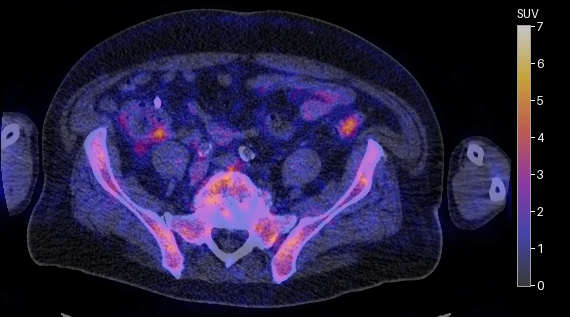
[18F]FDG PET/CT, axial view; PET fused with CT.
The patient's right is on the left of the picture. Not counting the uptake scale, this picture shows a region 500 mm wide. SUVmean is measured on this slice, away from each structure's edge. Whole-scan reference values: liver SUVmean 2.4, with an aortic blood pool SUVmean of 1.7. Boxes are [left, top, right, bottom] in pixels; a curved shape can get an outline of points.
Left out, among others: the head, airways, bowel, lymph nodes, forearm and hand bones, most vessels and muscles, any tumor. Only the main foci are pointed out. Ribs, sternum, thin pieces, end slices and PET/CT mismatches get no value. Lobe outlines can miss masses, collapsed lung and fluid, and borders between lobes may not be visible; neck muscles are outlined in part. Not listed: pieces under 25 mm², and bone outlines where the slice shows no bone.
Pelvis.
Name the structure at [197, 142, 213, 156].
Right iliac artery.
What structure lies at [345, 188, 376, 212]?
Left gluteus minimus.
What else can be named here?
Left iliacus: outline 355,142 364,142 367,153 353,183 325,209 304,212 304,202 341,172; SUVmean about 1.1
Right gluteus minimus: [87, 170, 100, 189]
Left ilium: outline 369,139 382,148 382,156 371,173 370,189 359,200 335,213 300,247 294,261 296,270 277,283 272,275 271,262 278,248 301,217 323,213 351,187 365,163; SUVmean about 2.8
Right deep back muscles: [188, 251, 220, 280]; SUVmean about 0.5
Right psoas: [154, 142, 187, 178]; SUVmean about 1.2
Right ilium: outline 100,127 105,127 106,152 117,183 138,205 162,216 163,223 173,234 183,258 179,278 163,266 160,245 140,217 97,180 84,141; SUVmean about 2.7
Left iliac vein: [217, 153, 239, 167]
Left deep back muscles: [234, 254, 267, 281]; SUVmean about 0.8
Right iliac vein: [189, 161, 207, 180]; SUVmean about 2.0, below the liver
Right gluteus maximus: [123, 250, 156, 267]
Right iliacus: outline 112,151 116,151 124,174 134,177 149,193 159,197 162,201 159,209 138,203 121,187 112,170; SUVmean about 1.0
Left gluteus medius: outline 386,176 393,179 399,197 399,223 393,232 373,240 341,244 307,260 303,258 304,248 329,225 367,207 380,192; SUVmean about 0.9
Left gluteus maximus: [303, 253, 356, 273]; SUVmean about 0.3
Right gluteus medius: outline 78,176 148,231 159,248 157,253 144,252 113,233 101,232 81,223 71,209 71,185; SUVmean about 1.0
Left psoas: [281, 150, 319, 189]; SUVmean about 1.1
Left iliac artery: [240, 147, 254, 161]
Sacrum: [164, 202, 296, 266]; SUVmean about 2.4
Vertebra: [195, 173, 268, 204]; SUVmean about 3.0
There is increased uptake outside the named organs at [344, 121, 353, 131] (peak SUV 4.7 in this picture).